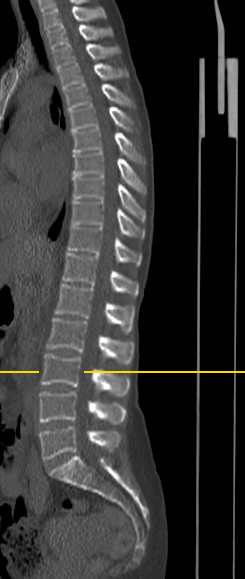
Sagittal CT along the spine; the yellow line, broken over the vertebra, marks the level of the next picture.
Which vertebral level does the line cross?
The line crosses the L3 vertebral body.
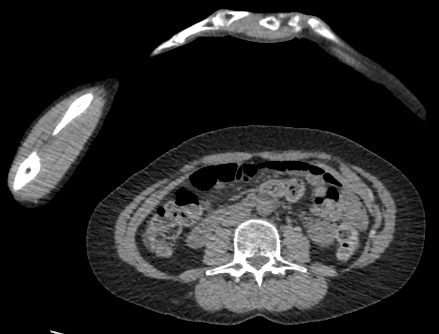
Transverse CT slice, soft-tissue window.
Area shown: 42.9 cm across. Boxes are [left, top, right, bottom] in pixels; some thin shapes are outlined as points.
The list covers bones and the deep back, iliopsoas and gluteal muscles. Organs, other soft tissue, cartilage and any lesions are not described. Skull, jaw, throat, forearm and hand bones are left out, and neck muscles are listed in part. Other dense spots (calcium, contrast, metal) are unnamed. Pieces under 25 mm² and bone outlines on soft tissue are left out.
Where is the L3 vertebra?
Outline 251,219 273,225 279,238 279,257 303,267 305,271 286,268 282,272 272,272 266,269 260,275 260,284 251,271 244,271 237,280 237,276 228,271 206,274 208,270 234,261 235,230.
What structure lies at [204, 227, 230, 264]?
Right psoas.
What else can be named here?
Right deep back muscles: [197, 276, 256, 311]
Left psoas: [283, 225, 308, 261]
Left deep back muscles: [264, 272, 322, 309]